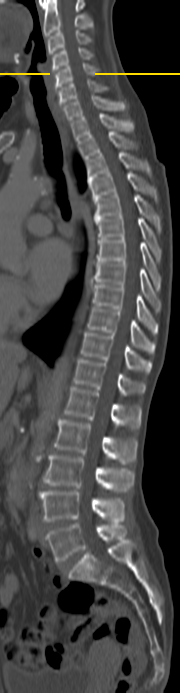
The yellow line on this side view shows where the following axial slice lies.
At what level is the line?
Level: C5.
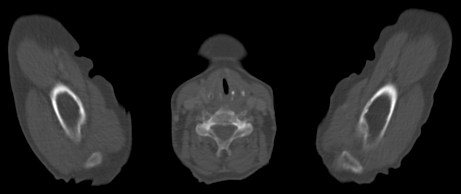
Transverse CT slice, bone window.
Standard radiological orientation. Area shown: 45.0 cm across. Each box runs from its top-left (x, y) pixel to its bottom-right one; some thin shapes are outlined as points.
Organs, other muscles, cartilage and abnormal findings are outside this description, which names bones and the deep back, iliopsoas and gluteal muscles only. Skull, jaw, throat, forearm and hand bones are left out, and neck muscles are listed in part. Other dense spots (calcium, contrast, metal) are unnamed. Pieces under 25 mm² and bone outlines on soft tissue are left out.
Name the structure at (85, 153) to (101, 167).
Right scapula.
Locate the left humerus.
At (355, 81) to (397, 150).
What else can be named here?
Right humerus: (50, 81) to (86, 142)
Left scapula: (339, 151) to (361, 172)
C5 vertebra: (196, 110) to (252, 155)